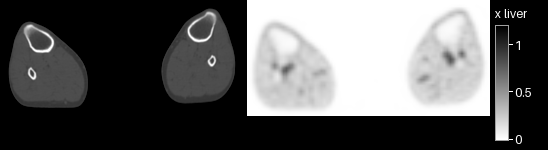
18F-FDG PET/CT, transverse slice (bone window); left: CT; right: PET, darker meaning more uptake.
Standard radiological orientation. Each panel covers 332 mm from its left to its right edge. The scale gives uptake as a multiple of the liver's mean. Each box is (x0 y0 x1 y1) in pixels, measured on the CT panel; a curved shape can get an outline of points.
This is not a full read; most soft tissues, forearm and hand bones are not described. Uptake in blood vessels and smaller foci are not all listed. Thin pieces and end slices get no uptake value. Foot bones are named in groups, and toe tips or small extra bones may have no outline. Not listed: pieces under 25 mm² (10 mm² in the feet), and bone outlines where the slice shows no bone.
Lower legs.
Left fibula at (207 55 216 66). The right fibula is at (27 67 36 79). Left tibia, (187 11 216 42), mean uptake 0.1 times the liver's. Right tibia (23 24 54 53): mean uptake 0.1 times the liver's.